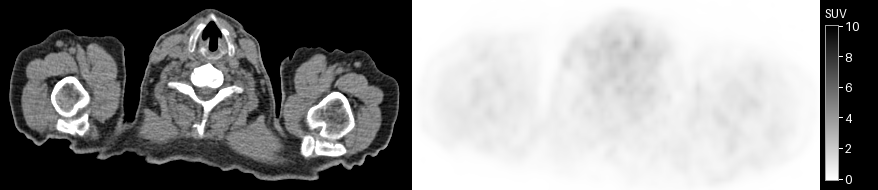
PET/CT with FDG, axial slice; left: CT; right: PET, darker meaning more uptake.
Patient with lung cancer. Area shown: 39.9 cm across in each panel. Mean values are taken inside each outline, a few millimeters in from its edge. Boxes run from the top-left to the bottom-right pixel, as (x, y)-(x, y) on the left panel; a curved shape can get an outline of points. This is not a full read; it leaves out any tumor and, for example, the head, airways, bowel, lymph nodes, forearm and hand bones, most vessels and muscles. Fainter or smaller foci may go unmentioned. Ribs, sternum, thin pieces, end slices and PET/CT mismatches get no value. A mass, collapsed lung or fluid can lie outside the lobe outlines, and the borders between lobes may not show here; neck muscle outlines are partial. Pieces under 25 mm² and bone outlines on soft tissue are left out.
The slice passes through the lower neck.
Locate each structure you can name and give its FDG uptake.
The left paraspinal muscles (part) are at (210, 106)-(233, 134), mean SUV 1.1. The right paraspinal muscles (part) are at (167, 100)-(192, 128), mean SUV 1.0. Left clavicle at (301, 137)-(313, 155). Left humerus (308, 92)-(353, 141): mean SUV 0.9. Right humerus (51, 77)-(90, 119): mean SUV 1.1. The left scapula is at (314, 133)-(344, 156), mean SUV 0.8. Right scapula (57, 112)-(88, 134): mean SUV 0.9. The cervical vertebrae (parts of two levels) are at (194, 64)-(221, 83) and (191, 75)-(204, 85) and (208, 77)-(223, 86) and (168, 83)-(199, 102) and (202, 86)-(241, 111) and (197, 124)-(203, 132).